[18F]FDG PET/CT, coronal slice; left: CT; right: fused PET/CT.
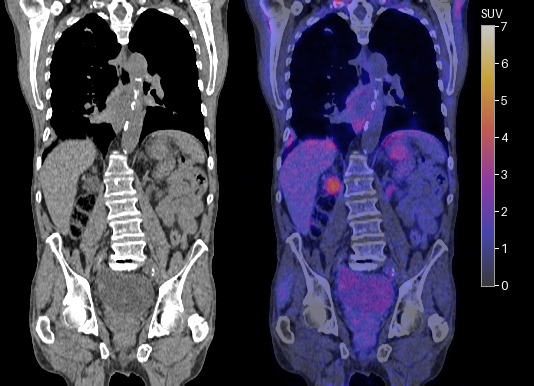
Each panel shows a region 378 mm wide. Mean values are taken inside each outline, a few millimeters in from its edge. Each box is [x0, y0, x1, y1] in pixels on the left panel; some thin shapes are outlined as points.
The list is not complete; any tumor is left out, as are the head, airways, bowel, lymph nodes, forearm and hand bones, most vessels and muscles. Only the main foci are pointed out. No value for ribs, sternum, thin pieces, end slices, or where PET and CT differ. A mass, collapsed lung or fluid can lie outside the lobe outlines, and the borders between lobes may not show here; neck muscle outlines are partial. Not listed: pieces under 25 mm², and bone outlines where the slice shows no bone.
The plane lies in the back part of the trunk.
On this slice:
Urinary bladder: [101, 290, 149, 314]; peak SUV 2.6 in this picture
Left kidney: [154, 172, 161, 177] and [157, 193, 159, 196]
Liver: [40, 141, 95, 233]; SUVmean 1.8
Left lower lobe: outline 146,56 148,56 149,58 155,58 156,63 158,64 158,68 164,77 169,77 174,81 180,82 183,86 186,86 187,88 198,92 200,99 199,110 203,122 203,134 205,135 206,149 204,142 199,140 197,136 195,136 191,132 188,132 187,130 174,128 173,126 162,126 161,128 154,128 153,130 147,132 141,140 138,141 140,140 140,133 143,128 143,122 145,121 148,107 151,107 152,109 154,109 155,107 166,109 166,99 172,101 176,98 175,96 165,96 160,81 160,75 156,72 154,72 153,74 150,74 148,72 and [143, 84, 147, 91] and [156, 99, 162, 104]; SUVmean 0.3, well below the liver
Right lower lobe: [51, 81, 115, 153] and [41, 144, 50, 158]; SUVmean 0.4, well below the liver
Right middle lobe: [51, 92, 71, 106]
Left upper lobe: [128, 9, 198, 91]; SUVmean 0.3, well below the liver
Right upper lobe: [49, 15, 119, 93]; SUVmean 0.3, well below the liver
Pancreas: [162, 163, 172, 171]
Spleen: outline 159,129 177,129 192,135 203,148 205,160 199,162 191,158 190,154 184,151 172,136 152,134; SUVmean 1.5, below the liver
Stomach: [146, 137, 169, 158]; SUVmean 2.1, above the liver
Left atrium: [105, 99, 126, 119]; SUVmean 1.4, below the liver
Aorta: [121, 99, 142, 153] and [128, 52, 146, 89]; SUVmean 1.1, below the liver
Left iliac vein: [145, 259, 159, 280]
Right iliac vein: [93, 251, 103, 267]
Pulmonary artery: [152, 79, 163, 96]
Left gluteus maximus: [169, 350, 195, 385]; SUVmean 0.5
Right gluteus maximus: [51, 354, 71, 370]; SUVmean 0.4
Left gluteus medius: [192, 255, 210, 316]; SUVmean 0.7
Right gluteus medius: [34, 247, 52, 316]; SUVmean 1.1
Left gluteus minimus: [183, 270, 193, 314]; SUVmean 0.8
Right gluteus minimus: [45, 260, 65, 316]; SUVmean 0.8
Left iliopsoas: outline 135,180 139,182 139,186 164,236 165,244 167,245 165,267 167,268 170,265 175,253 184,255 189,249 190,251 183,267 168,280 162,280 159,262 152,254 149,238 143,224 143,212 138,203 138,195 140,193 135,186; SUVmean 0.8
Right iliopsoas: outline 100,191 100,198 104,204 106,231 94,256 90,260 86,276 83,276 67,263 63,256 63,249 67,249 70,253 76,251 81,261 85,261 81,250 81,238; SUVmean 0.7
Left ilium and acetabulum: outline 197,240 201,240 205,244 206,250 194,260 184,277 180,292 181,312 179,314 166,314 162,317 161,321 168,330 167,334 152,334 148,336 161,285 184,267; SUVmean 0.7
Left inferior pubic (ischiopubic) ramus and ischium: [137, 345, 150, 361]; SUVmean 0.4
Right ilium and acetabulum: outline 52,232 57,232 60,238 62,258 77,274 85,279 89,287 92,310 97,322 97,334 80,331 79,326 85,319 82,311 76,306 67,306 63,301 67,293 65,274 59,260 49,244 46,243 46,238; SUVmean 0.6
Right inferior pubic (ischiopubic) ramus and ischium: [100, 343, 108, 357]
Sacrum: [112, 262, 136, 269]
Right clavicle: [62, 0, 69, 1]
Left femur: [188, 315, 207, 342] and [160, 309, 182, 331]; SUVmean 0.3
Right femur: [63, 305, 85, 327] and [35, 315, 53, 344]; SUVmean 0.2
Left humerus: [201, 0, 209, 1]
Right humerus: [20, 0, 44, 18]; SUVmean 0.7
Left scapula: outline 190,0 209,2 209,18 216,58 214,85 212,93 209,95 206,91 210,70 209,52 199,19; SUVmean 0.8
Right scapula: outline 54,0 61,0 61,10 58,14 52,14 51,12 48,15 37,52 35,67 36,91 42,103 42,108 39,110 35,104 29,74 29,19 37,17 46,6 50,7; SUVmean 0.8
Vertebrae (parts of 10 levels): [112, 0, 125, 3] and [138, 0, 144, 5] and [93, 2, 104, 8] and [107, 4, 115, 10] and [124, 4, 131, 8] and [110, 9, 132, 27] and [114, 28, 129, 40] and [120, 41, 126, 42] and [105, 156, 132, 173] and [104, 178, 134, 196] and [105, 199, 139, 218] and [110, 219, 144, 239] and [110, 242, 144, 259]; SUVmean 1.0
Right ribs: [99, 13, 107, 18] and [66, 19, 76, 23] and [55, 34, 60, 38] and [48, 45, 53, 51] and [46, 58, 50, 65] and [45, 73, 50, 80] and [46, 88, 50, 98] and [46, 109, 51, 119] and [43, 127, 48, 140] and [37, 157, 40, 170] and [35, 191, 39, 201]
Left ribs: [137, 7, 144, 14] and [160, 9, 172, 14] and [181, 19, 187, 23] and [189, 32, 195, 38] and [194, 45, 198, 51] and [196, 62, 200, 68] and [198, 81, 201, 91] and [201, 105, 205, 115] and [204, 127, 208, 140] and [208, 157, 212, 168] and [207, 195, 212, 203]
A focus of increased uptake lies in the lower neck, right of the midline, next to the spine, at [93, 0, 101, 1]; peak SUV 3.6 in this picture. Focal uptake at the level of the lower neck, 16 cm left of the midline, at [216, 0, 219, 10]: peak SUV 2.9 in this picture. At the edge of a vertebra, degenerative change or muscle can take up FDG; infection, inflammation or a tumor can look the same.
Further areas of uptake in the abdomen or pelvis: [91, 184, 97, 188]; peak SUV 4.1 in this picture.